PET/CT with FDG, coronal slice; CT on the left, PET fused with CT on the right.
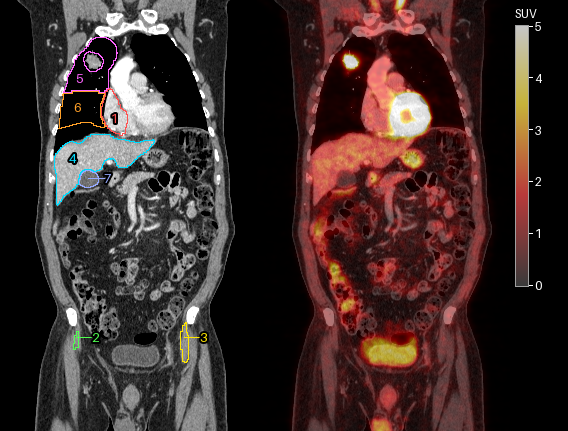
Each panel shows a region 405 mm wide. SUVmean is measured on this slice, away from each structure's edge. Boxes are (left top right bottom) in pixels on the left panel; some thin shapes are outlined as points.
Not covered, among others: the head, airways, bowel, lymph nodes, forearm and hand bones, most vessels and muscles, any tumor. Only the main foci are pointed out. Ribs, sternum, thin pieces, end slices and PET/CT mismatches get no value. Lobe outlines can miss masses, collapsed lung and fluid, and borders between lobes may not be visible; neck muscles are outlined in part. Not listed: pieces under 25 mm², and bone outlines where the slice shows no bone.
The plane lies in the middle of the trunk.
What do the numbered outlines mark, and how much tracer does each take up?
1: right atrium, SUVmean about 1.6
2: right iliopsoas
3: left iliopsoas
4: liver, SUVmean about 2.1
5: right upper lobe, SUVmean about 0.4
6: right middle lobe, SUVmean about 0.3
7: gallbladder, SUVmean about 0.7
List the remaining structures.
Urinary bladder: (112 345 155 366); peak SUV 4.1 in this picture
Left lower lobe: (199 125 206 128)
Right lower lobe: outline 81,123 90,123 100,128 106,127 106,130 91,131 82,133 78,137 71,137 66,139 55,150 57,130; SUVmean about 0.3
Left upper lobe: (132 34 205 125); SUVmean about 0.3
Pancreas: (116 171 154 197); SUVmean about 1.5
Stomach: (143 148 167 167); SUVmean about 3.4
Myocardium: outline 145,91 156,91 162,94 172,110 172,122 161,133 154,133 153,135 141,133 135,126 132,110 137,112 141,122 147,128 156,129 166,122 164,104 157,99 143,101 140,98 140,94; over SUV 5, where the scale ends
Left ventricle: (132 99 165 128); over SUV 5, where the scale ends
Right ventricle: (126 111 137 133)
Aorta: (110 55 137 108); SUVmean about 1.9
Left external iliac or femoral artery: (168 355 170 362)
Portal and splenic vein: (107 159 112 164) and (133 183 136 187)
Pulmonary artery: (129 72 146 90); SUVmean about 1.7
Left ilium: (187 305 198 323); SUVmean about 1.1
Right ilium: (65 307 75 325)
Left clavicle: (141 9 156 23); SUVmean about 1.5
Right clavicle: (106 13 121 25); SUVmean about 1.3
Sternum: (113 19 150 34)
Right ribs: (95 26 104 36) and (85 38 90 45) and (72 55 75 62) and (63 70 68 79) and (59 87 62 94) and (55 103 59 112) and (52 124 57 133) and (50 149 52 159) and (48 172 53 180)
Left ribs: (156 24 167 32) and (171 38 175 45) and (185 53 188 60) and (193 71 198 80) and (199 89 203 97) and (203 106 208 116) and (208 126 212 135) and (215 149 217 159) and (216 174 219 182)
A focus of increased uptake lies in the right lung field, in or next to the right upper lobe, at (85 53 101 69); peak over SUV 5, where the scale ends. Focal uptake in the lower neck, left of the midline, next to the left clavicle, at (138 0 147 10): peak over SUV 5, where the scale ends. Focal uptake in the lower neck, right of the midline, at (115 0 118 5): peak SUV 2.9 in this picture.